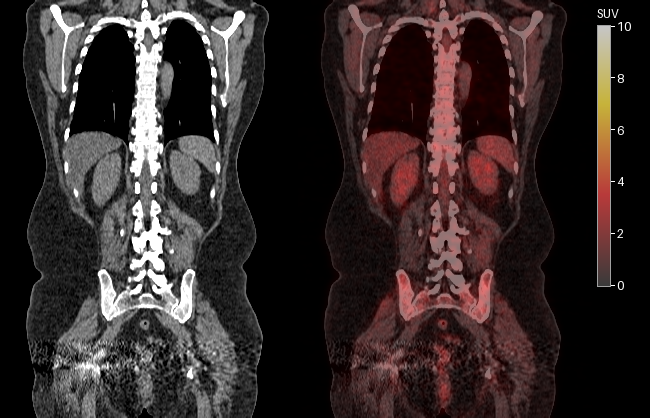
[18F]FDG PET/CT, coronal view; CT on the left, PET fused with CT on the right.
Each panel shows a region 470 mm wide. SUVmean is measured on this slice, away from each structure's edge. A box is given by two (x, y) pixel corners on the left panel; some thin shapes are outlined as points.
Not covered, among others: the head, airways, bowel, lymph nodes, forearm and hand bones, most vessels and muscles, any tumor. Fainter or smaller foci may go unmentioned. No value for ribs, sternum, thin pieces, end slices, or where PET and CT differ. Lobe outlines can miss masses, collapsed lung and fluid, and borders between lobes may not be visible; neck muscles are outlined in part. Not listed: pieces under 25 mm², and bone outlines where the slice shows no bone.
The plane lies in the back part of the trunk.
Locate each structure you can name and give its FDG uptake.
Left kidney, (169, 150)-(199, 194), SUVmean 2.4. Right kidney, (91, 152)-(120, 205), SUVmean 2.2. Liver (66, 133)-(120, 194): SUVmean 1.7. The left lower lobe is at (163, 34)-(213, 141), SUVmean 0.6. Right lower lobe (70, 60)-(134, 141): SUVmean 0.6. The left upper lobe is at (167, 21)-(201, 46). The right upper lobe is at (85, 24)-(134, 63), SUVmean 0.6. Spleen (179, 137)-(214, 171): SUVmean 2.1. Aorta (160, 62)-(173, 98): SUVmean 1.5. The left deep back muscles are at (165, 231)-(191, 269) and (149, 0)-(166, 16), SUVmean 1.2. Right deep back muscles (102, 238)-(134, 278) and (121, 0)-(139, 18): SUVmean 0.9. Left gluteus maximus, (195, 298)-(236, 408), SUVmean 0.9. Right gluteus maximus (56, 294)-(97, 365) and (57, 375)-(76, 415): SUVmean 1.0. Left gluteus medius at (193, 281)-(201, 301). The right gluteus medius is at (97, 287)-(99, 291). The left ilium is at (173, 268)-(194, 321), SUVmean 2.3. Left ischium: (187, 367)-(192, 378). The right ilium is at (98, 270)-(117, 320), SUVmean 2.3. Right hip bone: (94, 367)-(99, 374). The sacrum is at (114, 283)-(178, 316), SUVmean 1.9. The left scapula is at outline (238, 9) (242, 11) (244, 16) (227, 39) (228, 81) (225, 104) (223, 106) (221, 96) (226, 89) (226, 47) (223, 37) (213, 31) (212, 28) (215, 30) (227, 30) (233, 20) (235, 11), SUVmean 1.0. Right scapula outline (52, 4) (58, 6) (62, 21) (68, 26) (76, 26) (83, 22) (83, 25) (72, 29) (66, 37) (62, 62) (64, 91) (62, 91) (62, 52) (65, 34) (51, 12) (50, 7): SUVmean 1.0. Vertebrae (parts of 18 levels), (141, 0)-(147, 6) and (141, 9)-(150, 20) and (127, 13)-(164, 31) and (151, 30)-(158, 38) and (135, 32)-(143, 38) and (140, 45)-(158, 59) and (138, 60)-(156, 74) and (137, 75)-(156, 85) and (135, 84)-(154, 98) and (135, 99)-(155, 111) and (135, 112)-(155, 126) and (135, 127)-(157, 140) and (134, 142)-(158, 158) and (132, 161)-(141, 175) and (149, 161)-(159, 175) and (135, 182)-(138, 192) and (151, 182)-(155, 192) and (132, 201)-(141, 218) and (151, 201)-(160, 215) and outline (154, 217) (156, 217) (162, 229) (166, 227) (170, 231) (169, 233) (157, 231) (156, 235) (159, 237) (156, 248) (152, 248) (151, 242) (146, 239) (141, 250) (135, 238) (139, 238) (144, 231) (152, 230) and (135, 219)-(138, 231) and (120, 229)-(123, 233) and (132, 236)-(137, 252) and outline (159, 238) (162, 240) (162, 252) (157, 253) (157, 258) (160, 259) (159, 269) (155, 269) (148, 258) (140, 265) (134, 265) (132, 261) (134, 259) (139, 261) (145, 251) (154, 253) (157, 250) and (169, 249)-(172, 252) and (160, 261)-(164, 269) and (130, 264)-(133, 267) and (134, 270)-(145, 280) and (148, 270)-(161, 282), SUVmean 2.1. Right ribs: (98, 17)-(127, 25) and (90, 26)-(100, 31) and (127, 30)-(133, 36) and (85, 36)-(92, 42) and (134, 43)-(137, 50) and (80, 47)-(86, 57) and (136, 54)-(138, 63) and (76, 64)-(80, 74) and (73, 82)-(77, 93) and (70, 101)-(73, 113) and (132, 111)-(133, 115) and (131, 127)-(134, 134) and (64, 129)-(68, 141) and (129, 144)-(131, 149) and (64, 161)-(67, 171) and (73, 189)-(76, 196). The left ribs are at (166, 11)-(195, 21) and (195, 22)-(203, 33) and (160, 28)-(166, 33) and (202, 36)-(209, 46) and (158, 43)-(161, 50) and (207, 51)-(211, 59) and (210, 67)-(215, 78) and (212, 86)-(215, 95) and (210, 105)-(214, 117) and (159, 127)-(161, 132) and (214, 131)-(217, 143) and (159, 144)-(161, 151) and (216, 161)-(219, 171) and (210, 187)-(213, 196).